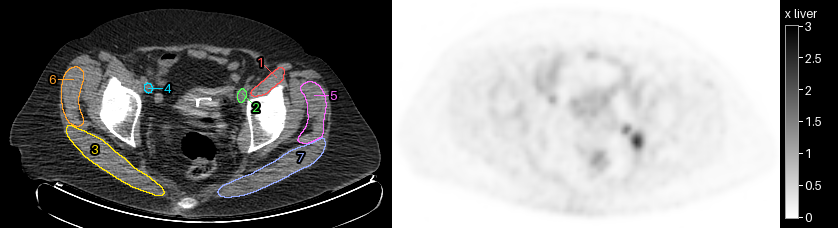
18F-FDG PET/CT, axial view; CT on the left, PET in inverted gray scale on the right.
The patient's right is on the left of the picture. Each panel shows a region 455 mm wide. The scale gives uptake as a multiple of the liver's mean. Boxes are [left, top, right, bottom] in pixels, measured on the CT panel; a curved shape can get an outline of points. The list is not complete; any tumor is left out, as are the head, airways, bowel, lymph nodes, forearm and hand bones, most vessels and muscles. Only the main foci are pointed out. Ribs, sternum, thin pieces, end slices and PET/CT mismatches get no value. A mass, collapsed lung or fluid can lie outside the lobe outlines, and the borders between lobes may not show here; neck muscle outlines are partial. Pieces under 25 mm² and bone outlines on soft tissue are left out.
Pelvis.
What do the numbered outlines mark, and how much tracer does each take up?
1: left iliopsoas, mean uptake 0.2 times the liver's
2: left external iliac or femoral vein
3: right gluteus maximus, mean uptake 0.2 times the liver's
4: right external iliac or femoral vein
5: left gluteus medius, mean uptake 0.2 times the liver's
6: right gluteus medius, mean uptake 0.3 times the liver's
7: left gluteus maximus, mean uptake 0.2 times the liver's
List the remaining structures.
Left external iliac or femoral artery: [244, 84, 249, 90]
Right external iliac or femoral artery: [141, 76, 146, 83]
Left gluteus minimus: [284, 82, 302, 138]; mean uptake 0.2 times the liver's
Right gluteus minimus: [83, 71, 102, 126]; mean uptake 0.2 times the liver's
Right iliopsoas: [108, 59, 141, 91]; mean uptake 0.3 times the liver's
Left ilium and acetabulum: [247, 86, 285, 151]; mean uptake 0.3 times the liver's
Right ilium and acetabulum: [101, 77, 140, 146]; mean uptake 0.4 times the liver's
Coccyx or lowest sacrum: [180, 198, 195, 207]
Further areas of uptake in the abdomen or pelvis: [243, 138, 247, 144]; peak uptake 2.4 times the liver's mean.